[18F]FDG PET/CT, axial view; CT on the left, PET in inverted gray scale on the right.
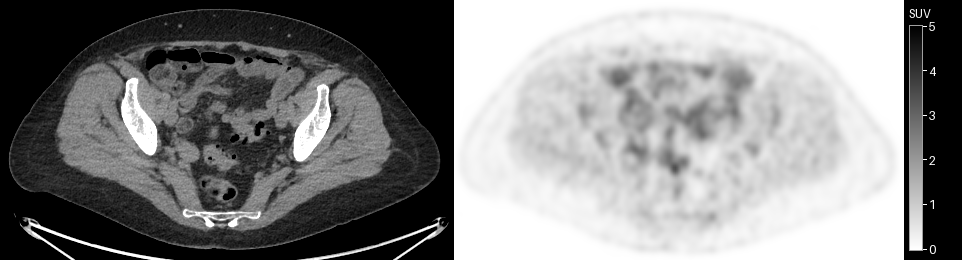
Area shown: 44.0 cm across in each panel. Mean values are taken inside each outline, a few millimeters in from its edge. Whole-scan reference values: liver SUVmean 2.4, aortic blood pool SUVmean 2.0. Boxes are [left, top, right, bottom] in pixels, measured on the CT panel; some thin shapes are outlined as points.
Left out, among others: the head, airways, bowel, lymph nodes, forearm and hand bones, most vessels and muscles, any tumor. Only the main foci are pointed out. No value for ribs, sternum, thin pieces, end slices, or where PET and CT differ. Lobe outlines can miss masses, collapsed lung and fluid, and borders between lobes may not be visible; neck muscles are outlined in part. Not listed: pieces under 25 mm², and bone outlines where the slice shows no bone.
The slice passes through the pelvis.
On this slice:
- Left external iliac artery: [279, 101, 284, 109]
- Right external iliac artery: [170, 97, 177, 108]
- Left external iliac vein: [275, 110, 286, 127]
- Right external iliac vein: [165, 108, 177, 125]
- Left gluteus maximus: outline 370,158 380,160 373,174 321,191 277,220 268,221 264,217 278,196 301,178; SUVmean 0.8
- Right gluteus maximus: outline 64,139 98,150 152,176 176,202 180,218 172,218 130,188 70,163 61,149; SUVmean 0.8
- Left gluteus medius: [307, 89, 386, 170]; SUVmean 0.9
- Right gluteus medius: [61, 77, 120, 151] and [125, 154, 141, 164]; SUVmean 0.9
- Left gluteus minimus: [318, 86, 350, 150]; SUVmean 0.8
- Right gluteus minimus: [100, 75, 134, 145]; SUVmean 0.9
- Left iliopsoas: [282, 70, 333, 123]; SUVmean 1.0
- Right iliopsoas: [122, 65, 168, 121]; SUVmean 1.0
- Left ilium: [293, 85, 330, 160]; SUVmean 1.3
- Right ilium: [121, 78, 156, 154]; SUVmean 1.4
- Sacrum: [183, 209, 259, 226]